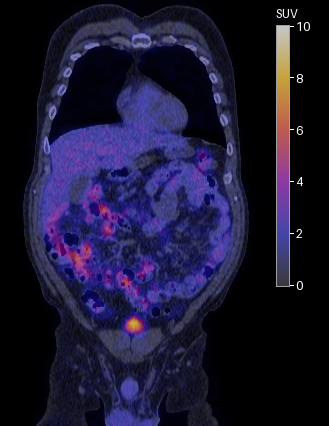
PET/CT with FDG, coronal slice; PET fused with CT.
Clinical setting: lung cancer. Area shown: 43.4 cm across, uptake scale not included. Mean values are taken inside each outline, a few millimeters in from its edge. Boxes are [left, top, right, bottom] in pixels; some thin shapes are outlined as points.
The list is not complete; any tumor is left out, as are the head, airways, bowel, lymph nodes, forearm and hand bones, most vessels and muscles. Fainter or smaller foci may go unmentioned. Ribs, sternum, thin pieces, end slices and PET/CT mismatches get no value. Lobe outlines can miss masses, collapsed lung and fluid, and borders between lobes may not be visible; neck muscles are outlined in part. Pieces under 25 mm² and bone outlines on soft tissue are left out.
The plane lies in the front part of the trunk.
| Structure | Location | Uptake |
|---|---|---|
| urinary bladder | [127, 323, 137, 329] | - |
| gallbladder | [71, 190, 86, 204] | SUVmean 1.4 |
| liver | outline 93,126 121,129 133,128 139,131 150,131 157,135 175,135 183,142 174,145 156,145 140,153 127,164 116,168 101,168 98,174 92,176 91,187 87,194 84,189 76,190 71,195 66,209 58,219 53,221 52,226 50,224 43,230 41,224 43,191 52,174 50,146 60,135 68,131 88,129 | SUVmean 2.3 |
| left lower lobe | [201, 137, 225, 145] | - |
| right lower lobe | [48, 135, 58, 142] | - |
| right middle lobe | [50, 83, 120, 134] | SUVmean 0.3 |
| left upper lobe | [139, 47, 223, 140] | SUVmean 0.3 |
| right upper lobe | [68, 47, 130, 87] | SUVmean 0.3 |
| pancreas | [126, 171, 141, 187] and [120, 186, 124, 190] | - |
| stomach | [113, 156, 153, 177] and [164, 143, 193, 159] | SUVmean 1.3 |
| myocardium | [153, 94, 190, 130] | SUVmean 1.1 |
| right atrium | [115, 90, 130, 125] | - |
| left ventricle | [161, 99, 185, 127] | SUVmean 1.3 |
| right ventricle | [128, 83, 162, 130] | SUVmean 1.8 |
| portal and splenic vein | [99, 154, 103, 155] | - |
| sternum | [132, 34, 150, 46] | - |
| right ribs | [85, 43, 97, 48] and [70, 54, 79, 59] and [63, 68, 70, 76] and [58, 84, 65, 95] and [49, 107, 55, 119] and [43, 137, 48, 151] | - |
| left ribs | [184, 45, 195, 50] and [200, 56, 208, 65] and [209, 73, 216, 82] and [214, 94, 219, 102] and [220, 114, 227, 125] and [227, 143, 232, 153] and [225, 171, 230, 183] | - |
Further areas of uptake in the abdomen or pelvis: [64, 244, 89, 275], [99, 203, 110, 217], [121, 278, 130, 286], [103, 225, 111, 234], [56, 242, 62, 252] and [139, 272, 142, 277]; highest among them: peak SUV 5.7 in this picture.